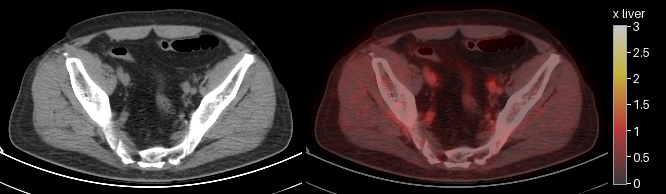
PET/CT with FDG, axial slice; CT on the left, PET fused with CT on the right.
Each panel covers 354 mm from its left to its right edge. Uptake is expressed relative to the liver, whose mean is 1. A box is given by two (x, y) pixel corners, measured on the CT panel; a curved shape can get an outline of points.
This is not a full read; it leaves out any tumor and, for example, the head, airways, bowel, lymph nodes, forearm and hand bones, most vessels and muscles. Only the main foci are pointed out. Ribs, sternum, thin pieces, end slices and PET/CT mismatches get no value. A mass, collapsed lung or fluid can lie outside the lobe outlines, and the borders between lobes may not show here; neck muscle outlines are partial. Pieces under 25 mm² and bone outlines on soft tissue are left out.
Pelvis.
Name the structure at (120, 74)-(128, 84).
Right iliac vein.
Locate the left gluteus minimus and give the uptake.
Outline (251, 65) (257, 66) (260, 73) (237, 104) (223, 113) (224, 107) (238, 91) (244, 74); mean uptake 0.3 times the liver's.
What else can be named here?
Right gluteus maximus: outline (37, 117) (59, 129) (90, 138) (111, 151) (117, 158) (117, 164) (111, 165) (96, 157) (46, 142) (39, 134); mean uptake 0.3 times the liver's
Left ilium: outline (246, 54) (251, 55) (253, 61) (245, 70) (234, 96) (204, 131) (194, 148) (187, 153) (186, 140) (202, 100) (228, 77); mean uptake 0.3 times the liver's
Left external iliac artery: (191, 87)-(196, 93)
Right gluteus minimus: outline (56, 59) (63, 63) (69, 85) (85, 115) (76, 111) (64, 95) (56, 76); mean uptake 0.4 times the liver's
Right iliopsoas: (67, 48)-(114, 91); mean uptake 0.5 times the liver's
Left gluteus maximus: (186, 132)-(260, 166); mean uptake 0.3 times the liver's
Sacrum: (138, 140)-(186, 167) and (117, 143)-(132, 163); mean uptake 0.3 times the liver's
Left iliopsoas: (200, 54)-(242, 93); mean uptake 0.4 times the liver's
Right ilium: outline (66, 57) (77, 59) (88, 77) (106, 95) (110, 130) (114, 139) (112, 145) (102, 127) (90, 116) (74, 92); mean uptake 0.5 times the liver's
Right iliac artery: (117, 67)-(122, 78)
Left iliac vein: (182, 82)-(190, 93)
Right gluteus medius: (34, 64)-(91, 132); mean uptake 0.4 times the liver's
Left gluteus medius: (212, 72)-(272, 136); mean uptake 0.4 times the liver's